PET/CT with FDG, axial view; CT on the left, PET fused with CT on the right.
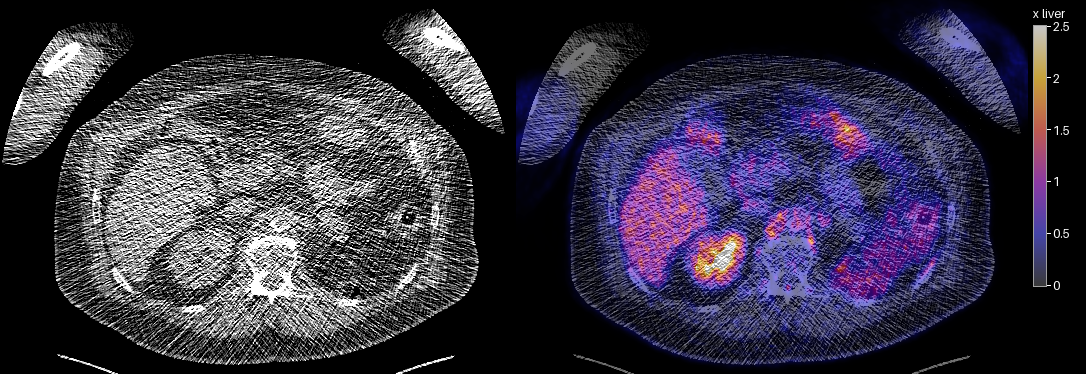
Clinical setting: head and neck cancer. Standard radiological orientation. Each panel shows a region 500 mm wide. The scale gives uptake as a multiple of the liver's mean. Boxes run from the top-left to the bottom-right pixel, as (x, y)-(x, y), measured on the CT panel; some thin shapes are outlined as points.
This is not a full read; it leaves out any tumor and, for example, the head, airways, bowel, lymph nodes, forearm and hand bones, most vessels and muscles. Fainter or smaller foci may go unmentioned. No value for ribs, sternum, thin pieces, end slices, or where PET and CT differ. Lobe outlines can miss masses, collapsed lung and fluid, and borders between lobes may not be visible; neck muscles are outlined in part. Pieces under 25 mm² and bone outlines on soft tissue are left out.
Abdomen.
[{"structure": "left adrenal gland", "location": "(301, 217)-(318, 234)"}, {"structure": "gallbladder", "location": "(178, 154)-(209, 194)", "uptake": "mean uptake 0.3 times the liver's"}, {"structure": "right kidney", "location": "(169, 229)-(231, 288)", "uptake": "mean uptake 1.8 times the liver's"}, {"structure": "liver", "location": "(104, 145)-(197, 283)", "uptake": "here 1.0 times the whole liver's mean"}, {"structure": "pancreas", "location": "(232, 152)-(278, 190) and (316, 209)-(346, 239)", "uptake": "mean uptake 0.5 times the liver's"}, {"structure": "spleen", "location": "(345, 248)-(366, 259)"}, {"structure": "aorta", "location": "(265, 206)-(292, 233)", "uptake": "mean uptake 0.8 times the liver's"}, {"structure": "inferior vena cava", "location": "(224, 198)-(251, 217)", "uptake": "mean uptake 0.7 times the liver's"}, {"structure": "portal and splenic vein", "location": "(261, 172)-(269, 180)"}, {"structure": "left deep back muscles", "location": "(277, 298)-(345, 334)", "uptake": "mean uptake 0.2 times the liver's"}, {"structure": "right deep back muscles", "location": "(200, 299)-(265, 334)", "uptake": "mean uptake 0.2 times the liver's"}, {"structure": "right psoas", "location": "(235, 261)-(245, 278)"}, {"structure": "vertebra", "location": "(246, 237)-(310, 302)", "uptake": "mean uptake 0.4 times the liver's"}, {"structure": "right ribs", "location": "(112, 267)-(130, 289) and (181, 305)-(202, 311)"}, {"structure": "left ribs", "location": "(431, 204)-(438, 225) and (400, 265)-(415, 285) and (340, 299)-(359, 305)"}]
On PET there is increased uptake at (187, 238)-(220, 274), in or next to the right kidney (peak over 2.5 x liver, where the scale ends).